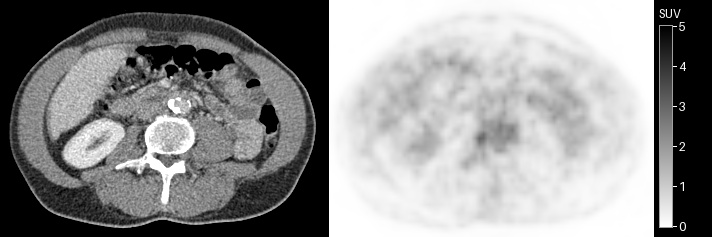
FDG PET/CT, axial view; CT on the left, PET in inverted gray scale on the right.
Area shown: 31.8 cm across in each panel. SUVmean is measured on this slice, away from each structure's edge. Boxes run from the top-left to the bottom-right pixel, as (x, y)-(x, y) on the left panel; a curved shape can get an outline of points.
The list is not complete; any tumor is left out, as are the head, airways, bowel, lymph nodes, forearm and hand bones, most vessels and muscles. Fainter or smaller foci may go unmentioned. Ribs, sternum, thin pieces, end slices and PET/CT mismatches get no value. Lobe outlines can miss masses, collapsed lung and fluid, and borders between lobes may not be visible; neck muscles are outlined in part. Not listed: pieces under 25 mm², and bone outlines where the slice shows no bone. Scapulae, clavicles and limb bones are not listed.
The slice passes through the abdomen.
| Structure | Location | Uptake |
|---|---|---|
| right kidney | (62, 119)-(124, 167) | - |
| liver | (48, 48)-(124, 138) | SUVmean 1.3 |
| aorta | (170, 99)-(190, 112) | - |
| inferior vena cava | (139, 103)-(158, 118) | - |
| left deep back muscles | (171, 170)-(230, 213) | SUVmean 0.5 |
| right deep back muscles | (98, 171)-(160, 213) | SUVmean 0.5 |
| left psoas | (196, 117)-(229, 158) | SUVmean 0.6 |
| right psoas | (111, 125)-(140, 159) | SUVmean 0.5 |
| vertebra | (145, 116)-(194, 154) and outline (146, 156) (166, 168) (180, 162) (184, 164) (184, 172) (172, 175) (168, 182) (167, 203) (162, 203) (163, 179) (159, 170) (152, 169) (148, 163) (142, 167) (116, 167) | SUVmean 2.0 |